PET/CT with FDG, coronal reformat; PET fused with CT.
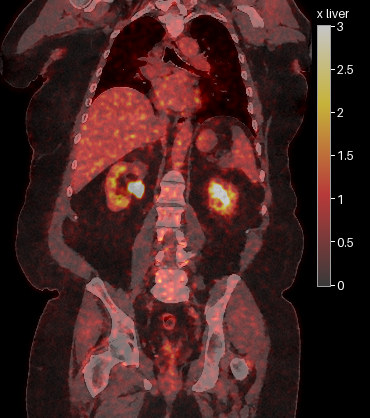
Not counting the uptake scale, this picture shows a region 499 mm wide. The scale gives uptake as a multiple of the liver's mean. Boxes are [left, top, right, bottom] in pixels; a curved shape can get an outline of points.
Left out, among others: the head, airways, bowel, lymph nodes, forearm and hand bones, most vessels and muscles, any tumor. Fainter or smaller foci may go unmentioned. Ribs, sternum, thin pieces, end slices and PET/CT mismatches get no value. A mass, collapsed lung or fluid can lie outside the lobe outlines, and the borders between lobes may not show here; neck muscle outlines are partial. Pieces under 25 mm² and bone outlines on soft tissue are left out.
The plane lies in the middle of the trunk.
[{"structure": "right adrenal gland", "location": "[147, 141, 151, 148]"}, {"structure": "left kidney", "location": "[208, 176, 237, 213]", "uptake": "mean uptake 2.2 times the liver's"}, {"structure": "right kidney", "location": "[105, 160, 146, 211]", "uptake": "mean uptake 1.3 times the liver's"}, {"structure": "liver", "location": "[73, 86, 160, 192]", "uptake": "here 1.0 times the whole liver's mean"}, {"structure": "left lower lobe", "location": "[196, 79, 254, 133]", "uptake": "mean uptake 0.3 times the liver's"}, {"structure": "right lower lobe", "location": "outline 107,75 123,76 140,85 148,85 148,89 142,92 132,85 108,85 93,97 101,76", "uptake": "mean uptake 0.2 times the liver's"}, {"structure": "right middle lobe", "location": "[101, 68, 148, 85]", "uptake": "mean uptake 0.3 times the liver's"}, {"structure": "left upper lobe", "location": "[190, 15, 240, 83]", "uptake": "mean uptake 0.2 times the liver's"}, {"structure": "right upper lobe", "location": "[104, 15, 164, 67]", "uptake": "mean uptake 0.3 times the liver's"}, {"structure": "spleen", "location": "[219, 125, 257, 180]", "uptake": "mean uptake 0.8 times the liver's"}, {"structure": "stomach", "location": "[196, 128, 216, 150]", "uptake": "mean uptake 0.9 times the liver's"}, {"structure": "left atrium", "location": "[155, 75, 190, 109]", "uptake": "mean uptake 0.9 times the liver's"}, {"structure": "aorta", "location": "[171, 121, 192, 164] and [179, 38, 197, 55]", "uptake": "mean uptake 1.0 times the liver's"}, {"structure": "inferior vena cava", "location": "[157, 109, 168, 134]", "uptake": "mean uptake 0.7 times the liver's"}, {"structure": "portal and splenic vein", "location": "[226, 151, 229, 155]"}, {"structure": "pulmonary artery", "location": "[191, 56, 207, 68] and [151, 61, 167, 74]", "uptake": "mean uptake 0.8 times the liver's"}, {"structure": "left gluteus maximus", "location": "[237, 378, 260, 417] and [254, 332, 266, 373]", "uptake": "mean uptake 0.3 times the liver's"}, {"structure": "left gluteus medius", "location": "[227, 283, 260, 357]", "uptake": "mean uptake 0.5 times the liver's"}, {"structure": "right gluteus medius", "location": "[75, 293, 100, 354]", "uptake": "mean uptake 0.5 times the liver's"}, {"structure": "left gluteus minimus", "location": "[227, 335, 231, 346]"}, {"structure": "right gluteus minimus", "location": "outline 97,302 102,303 107,309 111,318 111,328 106,341 100,347 94,349 102,337 104,322 103,314"}, {"structure": "left psoas", "location": "[183, 205, 203, 247]", "uptake": "mean uptake 0.3 times the liver's"}, {"structure": "left iliopsoas", "location": "[210, 283, 224, 303]", "uptake": "mean uptake 0.2 times the liver's"}, {"structure": "right iliopsoas", "location": "outline 152,206 154,209 154,222 152,225 153,237 149,272 145,283 133,299 132,313 129,316 110,298 106,284 122,292 130,291 136,239", "uptake": "mean uptake 0.3 times the liver's"}, {"structure": "left ilium, acetabulum and ischium", "location": "outline 230,274 237,274 240,278 235,284 228,302 225,304 223,317 221,318 224,348 217,364 217,377 211,386 206,386 204,389 196,391 192,389 192,385 200,376 204,367 208,338 208,322 206,318 208,308 212,307 224,294", "uptake": "mean uptake 0.5 times the liver's"}, {"structure": "right ilium and acetabulum", "location": "outline 91,278 99,278 101,280 108,296 132,320 132,329 134,330 135,344 137,345 137,366 134,363 126,363 129,350 125,343 110,341 108,338 112,331 112,317 102,300 86,288 86,284 91,281", "uptake": "mean uptake 0.5 times the liver's"}, {"structure": "right inferior pubic (ischiopubic) ramus and ischium", "location": "[143, 379, 151, 388]"}, {"structure": "sacrum", "location": "[154, 288, 187, 302]", "uptake": "mean uptake 0.8 times the liver's"}, {"structure": "left femur", "location": "[230, 357, 248, 378]", "uptake": "mean uptake 0.2 times the liver's"}, {"structure": "right femur", "location": "[83, 339, 130, 396]", "uptake": "mean uptake 0.3 times the liver's"}, {"structure": "right humerus", "location": "[70, 0, 90, 7]"}, {"structure": "left scapula", "location": "[238, 4, 263, 25]", "uptake": "mean uptake 0.5 times the liver's"}, {"structure": "right scapula", "location": "[84, 0, 97, 10]"}, {"structure": "vertebrae (parts of 9 levels)", "location": "[161, 0, 170, 2] and [155, 0, 169, 9] and [188, 0, 195, 7] and [178, 4, 186, 10] and [182, 11, 185, 13] and [166, 15, 182, 32] and [163, 170, 182, 179] and [157, 181, 184, 202] and [156, 206, 182, 224] and [156, 228, 167, 239] and [173, 229, 182, 239] and [177, 243, 192, 259] and [155, 250, 163, 259] and [179, 263, 184, 266] and [152, 269, 186, 288]", "uptake": "mean uptake 0.9 times the liver's"}, {"structure": "right ribs", "location": "outline 149,4 153,5 154,8 131,20 132,16 136,13 140,13 141,9 145,8 and [159, 15, 163, 22] and [110, 31, 118, 38] and [104, 50, 109, 57] and [96, 69, 101, 77] and [90, 84, 95, 92] and [85, 99, 91, 105] and [82, 114, 86, 122] and [74, 134, 79, 143] and [72, 160, 75, 169] and [66, 186, 71, 195]"}, {"structure": "left ribs", "location": "[185, 13, 200, 22] and [209, 13, 226, 22] and [232, 35, 237, 42] and [238, 54, 243, 62] and [241, 71, 246, 79] and [247, 88, 251, 95] and [247, 104, 252, 114] and [252, 120, 256, 130] and [256, 144, 260, 155] and [260, 171, 263, 180] and [261, 204, 265, 213]"}]
On PET there is increased uptake at [209, 183, 229, 208] and [229, 190, 232, 195], in or next to the left kidney (brightest of these: peak above 3 times the liver's mean, the top of the scale). Increased uptake in or close to the right kidney lies at [117, 200, 120, 203], [118, 195, 120, 197] and [127, 181, 143, 197]; highest among them: peak above 3 times the liver's mean, the top of the scale.